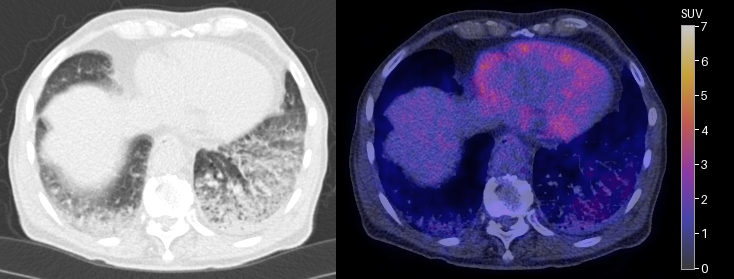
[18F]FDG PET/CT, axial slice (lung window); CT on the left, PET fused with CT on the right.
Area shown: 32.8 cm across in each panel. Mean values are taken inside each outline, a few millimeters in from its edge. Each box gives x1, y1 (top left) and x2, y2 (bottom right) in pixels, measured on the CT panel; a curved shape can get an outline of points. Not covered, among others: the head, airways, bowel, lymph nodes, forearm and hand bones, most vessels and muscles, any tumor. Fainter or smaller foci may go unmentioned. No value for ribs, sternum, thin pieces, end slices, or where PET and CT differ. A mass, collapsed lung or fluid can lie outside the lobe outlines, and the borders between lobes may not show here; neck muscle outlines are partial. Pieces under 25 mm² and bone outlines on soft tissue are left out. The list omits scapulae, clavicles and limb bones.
Level of the lung bases and upper abdomen.
Liver, x1=46 y1=88 x2=132 y2=181, SUVmean about 1.6. Left lower lobe x1=193 y1=111 x2=306 y2=204 and x1=211 y1=215 x2=222 y2=222 and x1=201 y1=205 x2=213 y2=212: SUVmean about 0.9, below the liver. Right lower lobe, outline 39,116 41,116 44,119 45,126 47,127 47,133 45,134 44,140 41,142 41,149 39,150 38,153 48,164 55,165 56,169 60,173 62,173 58,173 57,174 59,176 60,175 60,180 62,182 66,182 67,184 66,187 71,189 69,192 71,194 78,190 79,193 82,191 88,192 92,190 94,192 97,189 99,191 101,190 102,188 117,175 117,173 114,172 114,170 116,169 117,164 119,163 120,157 122,156 123,150 125,149 125,145 130,140 131,137 136,136 137,134 147,134 148,136 150,136 150,138 152,139 150,141 152,146 150,147 149,152 147,153 146,175 143,178 144,182 142,184 141,198 139,201 139,205 133,210 131,206 128,206 127,207 127,211 128,212 125,215 121,215 121,213 125,211 122,208 114,215 115,214 109,210 106,212 108,214 107,215 109,218 105,220 101,220 100,219 100,217 104,215 107,211 105,208 104,211 101,213 96,213 92,211 85,218 85,216 82,214 79,217 76,218 73,215 73,213 72,212 69,213 69,211 67,209 62,207 60,209 59,205 57,207 57,204 55,203 57,200 56,198 54,196 49,197 49,195 47,194 45,188 42,184 42,181 40,180 40,176 39,175 40,167 39,166 39,161 37,160 37,156 39,154 37,153 36,150 36,125 37,124 37,117, SUVmean about 0.6, well below the liver. The right middle lobe is at x1=36 y1=50 x2=118 y2=115, SUVmean about 0.6, well below the liver. The left upper lobe is at x1=279 y1=70 x2=304 y2=112. Myocardium, x1=199 y1=64 x2=273 y2=138, SUVmean about 2.1, above the liver. Right atrium x1=136 y1=59 x2=181 y2=115: SUVmean about 2.2, above the liver. Left ventricle x1=219 y1=73 x2=266 y2=121: SUVmean about 2.0, above the liver. Right ventricle, x1=167 y1=44 x2=255 y2=106, SUVmean about 1.8, similar to the liver. Aorta x1=151 y1=145 x2=184 y2=173: SUVmean about 1.4, similar to the liver. Inferior vena cava x1=127 y1=99 x2=159 y2=129: SUVmean about 1.4, similar to the liver. Left deep back muscles, x1=173 y1=238 x2=227 y2=258, SUVmean about 0.5. Right deep back muscles, x1=116 y1=236 x2=161 y2=257, SUVmean about 0.6. Vertebrae (parts of three levels) at x1=173 y1=176 x2=192 y2=213 and outline 150,179 155,179 153,192 159,200 173,213 181,211 181,215 162,213 153,217 148,213 145,206 145,188 and x1=173 y1=218 x2=187 y2=227 and outline 150,225 155,225 165,233 181,230 185,227 186,230 181,235 174,237 167,247 161,238 147,232 and x1=163 y1=251 x2=172 y2=258. Right ribs at x1=42 y1=51 x2=62 y2=76 and x1=26 y1=97 x2=32 y2=120 and x1=28 y1=144 x2=33 y2=163 and x1=40 y1=194 x2=61 y2=224 and x1=100 y1=238 x2=118 y2=244. Left ribs at x1=291 y1=64 x2=304 y2=86 and x1=308 y1=108 x2=315 y2=126 and x1=304 y1=150 x2=310 y2=167 and x1=285 y1=190 x2=299 y2=212 and x1=187 y1=210 x2=212 y2=235 and x1=234 y1=238 x2=259 y2=246.